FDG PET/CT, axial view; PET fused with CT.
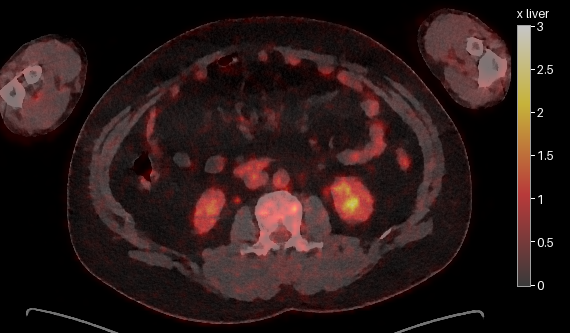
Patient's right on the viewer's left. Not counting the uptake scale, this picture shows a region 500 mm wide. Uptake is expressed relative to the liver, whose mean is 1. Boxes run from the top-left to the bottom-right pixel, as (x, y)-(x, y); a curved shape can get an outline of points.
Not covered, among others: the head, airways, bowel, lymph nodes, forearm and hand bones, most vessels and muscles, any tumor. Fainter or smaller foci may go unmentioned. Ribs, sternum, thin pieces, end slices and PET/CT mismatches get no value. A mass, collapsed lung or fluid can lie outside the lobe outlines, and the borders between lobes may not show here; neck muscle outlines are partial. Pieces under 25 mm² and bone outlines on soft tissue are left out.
The slice passes through the abdomen.
On this slice:
- Left kidney: (332, 177)-(372, 221); mean uptake 1.4 times the liver's
- Right kidney: (195, 191)-(223, 230); mean uptake 1.1 times the liver's
- Aorta: (273, 169)-(289, 187); mean uptake 0.8 times the liver's
- Inferior vena cava: (244, 171)-(268, 187); mean uptake 0.9 times the liver's
- Left deep back muscles: (289, 246)-(362, 291); mean uptake 0.2 times the liver's
- Right deep back muscles: (206, 257)-(280, 297); mean uptake 0.2 times the liver's
- Left psoas: (303, 198)-(328, 236); mean uptake 0.2 times the liver's
- Right psoas: (232, 207)-(254, 240); mean uptake 0.1 times the liver's
- Vertebra: (241, 192)-(323, 259); mean uptake 0.8 times the liver's
- Left rib: (380, 229)-(390, 239)
Increased uptake in or close to the left kidney lies at (347, 199)-(356, 208); peak uptake 2.4 times the liver's mean.